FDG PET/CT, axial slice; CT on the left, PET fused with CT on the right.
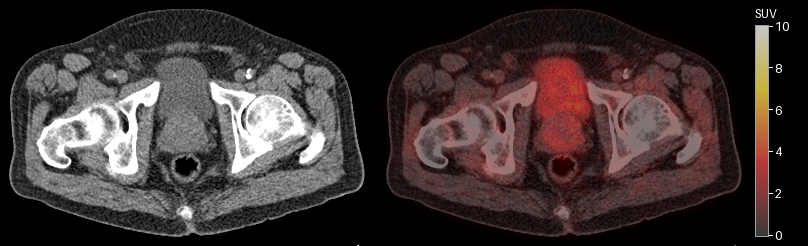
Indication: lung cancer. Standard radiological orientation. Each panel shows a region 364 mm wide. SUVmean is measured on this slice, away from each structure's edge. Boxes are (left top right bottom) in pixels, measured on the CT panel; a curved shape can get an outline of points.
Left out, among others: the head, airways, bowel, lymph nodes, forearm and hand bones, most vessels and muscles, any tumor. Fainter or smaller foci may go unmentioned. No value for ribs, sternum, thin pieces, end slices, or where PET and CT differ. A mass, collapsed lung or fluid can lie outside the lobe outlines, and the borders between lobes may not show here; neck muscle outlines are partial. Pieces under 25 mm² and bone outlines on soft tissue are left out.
Pelvic level.
| Structure | Location | Uptake |
|---|---|---|
| urinary bladder | (156 57 212 118) | peak SUV 4.4 in this picture |
| left femoral artery | (246 69 255 77) | - |
| right femoral artery | (105 71 115 79) | - |
| left femoral vein | (234 69 245 82) | - |
| right femoral vein | (116 71 127 82) | - |
| left gluteus maximus | outline 331,154 338,155 338,174 319,187 252,203 227,213 211,214 208,211 211,198 240,181 299,171 | SUVmean about 0.8 |
| right gluteus maximus | (31 168 164 216) | SUVmean about 0.6 |
| left iliopsoas | (257 66 290 91) | SUVmean about 1.3 |
| right iliopsoas | (77 75 105 100) | SUVmean about 0.8 |
| left acetabulum, superior pubic ramus and ischium | outline 209,83 255,95 253,102 251,100 242,109 239,122 243,129 272,146 236,173 232,173 236,140 231,111 224,103 212,99 | SUVmean about 1.0 |
| right acetabulum, superior pubic ramus and ischium | outline 154,81 159,81 155,102 151,105 142,103 135,111 135,173 112,176 106,168 109,155 105,148 112,138 120,132 125,134 129,128 128,117 117,103 | SUVmean about 1.1 |
| coccyx or lowest sacrum | (180 206 191 217) | - |
| left femur | (246 94 307 144) and (300 130 324 162) | SUVmean about 0.6 |
| right femur | (37 102 119 167) | SUVmean about 0.7 |
Increased uptake in or close to the urinary bladder lies at (195 86 198 92) and (197 104 205 109); brightest of these: peak SUV 4.4 in this picture.